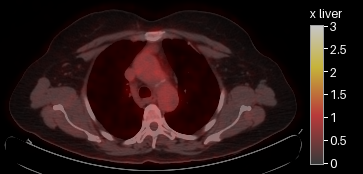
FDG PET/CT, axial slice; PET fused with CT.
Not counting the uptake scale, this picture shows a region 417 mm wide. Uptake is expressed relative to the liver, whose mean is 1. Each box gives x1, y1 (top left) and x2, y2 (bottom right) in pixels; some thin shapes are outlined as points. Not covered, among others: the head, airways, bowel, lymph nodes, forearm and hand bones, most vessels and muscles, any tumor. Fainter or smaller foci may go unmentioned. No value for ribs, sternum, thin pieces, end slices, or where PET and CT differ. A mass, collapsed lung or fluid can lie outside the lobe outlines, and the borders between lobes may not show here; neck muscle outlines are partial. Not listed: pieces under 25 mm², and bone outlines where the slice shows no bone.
Thoracic level.
Anatomy and uptake:
Left upper lobe: x1=163 y1=40 x2=219 y2=133; mean uptake 0.2 times the liver's
Right upper lobe: x1=89 y1=41 x2=145 y2=137; mean uptake 0.3 times the liver's
Aorta: x1=135 y1=53 x2=177 y2=111; mean uptake 0.7 times the liver's
Left deep back muscles: x1=157 y1=136 x2=173 y2=147
Right deep back muscles: x1=136 y1=136 x2=151 y2=148
Left scapula: outline 242,105 249,106 250,109 242,111 238,119 221,133 220,139 209,140 205,143 205,139 209,135 227,127 237,118
Right scapula: outline 59,104 62,106 68,119 75,126 98,136 100,140 89,139 82,130 72,125 61,110 54,109 53,107
Sternum: x1=145 y1=31 x2=163 y2=42
Vertebrae (parts of two levels): x1=145 y1=105 x2=158 y2=112 and outline 154,111 159,112 161,126 173,138 169,138 163,133 148,133 138,142 146,128 144,114 and x1=150 y1=134 x2=157 y2=147
Right ribs: x1=85 y1=99 x2=95 y2=121 and x1=123 y1=124 x2=144 y2=143 and x1=102 y1=132 x2=113 y2=140
Left ribs: x1=217 y1=92 x2=223 y2=111 and x1=204 y1=121 x2=214 y2=131 and x1=163 y1=121 x2=197 y2=139